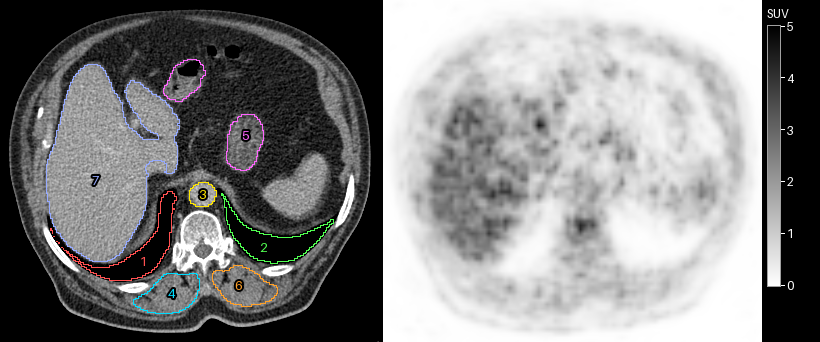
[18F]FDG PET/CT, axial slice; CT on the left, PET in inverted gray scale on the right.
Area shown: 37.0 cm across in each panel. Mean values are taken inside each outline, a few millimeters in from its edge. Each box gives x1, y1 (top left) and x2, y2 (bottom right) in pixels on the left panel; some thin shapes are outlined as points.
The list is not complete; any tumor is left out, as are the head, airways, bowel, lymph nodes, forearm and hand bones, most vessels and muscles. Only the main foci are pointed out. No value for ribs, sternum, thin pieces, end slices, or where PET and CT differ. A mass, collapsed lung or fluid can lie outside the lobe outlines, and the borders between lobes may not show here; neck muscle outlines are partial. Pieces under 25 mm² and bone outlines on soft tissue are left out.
Level of the lung bases and upper abdomen.
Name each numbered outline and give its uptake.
1: right lower lobe, SUVmean 0.2, well below the liver
2: left lower lobe, SUVmean 0.1, well below the liver
3: aorta, SUVmean 1.6, below the liver
4: right deep back muscles, SUVmean 1.1
5: stomach, SUVmean 1.2, below the liver
6: left deep back muscles, SUVmean 1.1
7: liver, SUVmean 2.2
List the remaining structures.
Spleen: x1=263 y1=153 x2=328 y2=216; SUVmean 1.2, below the liver
Inferior vena cava: x1=146 y1=161 x2=165 y2=173
Portal and splenic vein: x1=130 y1=117 x2=139 y2=127
Vertebra: x1=177 y1=211 x2=229 y2=270; SUVmean 2.4
Right ribs: x1=43 y1=225 x2=77 y2=270 and x1=172 y1=244 x2=180 y2=262 and x1=118 y1=284 x2=146 y2=292
Left ribs: outline 350,174 353,176 353,198 346,211 345,218 337,226 338,214 346,200 and x1=226 y1=238 x2=233 y2=253 and x1=264 y1=265 x2=293 y2=273